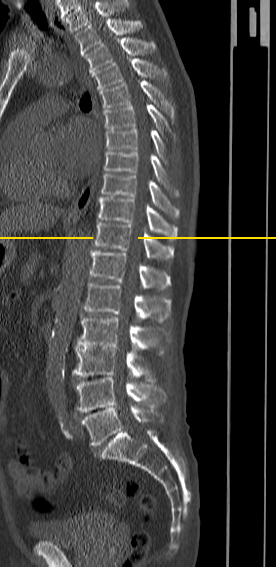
Sagittal CT along the spine; the yellow line, broken over the vertebra, marks the level of the next picture.
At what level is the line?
The slice is at T11.
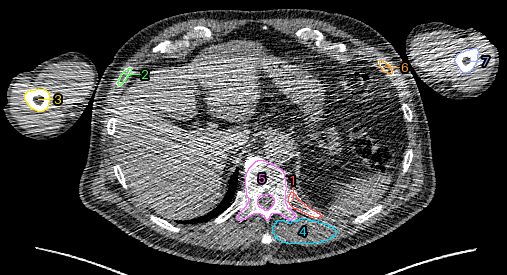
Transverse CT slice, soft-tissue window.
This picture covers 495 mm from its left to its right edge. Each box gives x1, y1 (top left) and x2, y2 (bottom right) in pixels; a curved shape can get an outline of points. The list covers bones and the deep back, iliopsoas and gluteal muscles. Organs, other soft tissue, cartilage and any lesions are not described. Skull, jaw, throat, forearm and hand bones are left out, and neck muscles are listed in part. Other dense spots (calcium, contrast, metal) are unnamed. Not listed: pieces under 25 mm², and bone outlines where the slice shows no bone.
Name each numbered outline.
1: left 11th rib
2: right 7th rib
3: right humerus
4: left deep back muscles
5: T11 vertebra
6: left 7th rib
7: left humerus
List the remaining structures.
Part of T10: x1=263 y1=235 x2=268 y2=242
Left 8th rib: x1=403 y1=104 x2=411 y2=119
Left 9th rib: x1=403 y1=150 x2=411 y2=172
Left 10th rib: x1=356 y1=205 x2=380 y2=222
Right 8th rib: x1=108 y1=118 x2=114 y2=134
Right 9th rib: x1=114 y1=165 x2=126 y2=186
Right 10th rib: x1=151 y1=216 x2=177 y2=230
Right 11th rib: x1=214 y1=193 x2=244 y2=223
Right deep back muscles: x1=198 y1=218 x2=262 y2=245